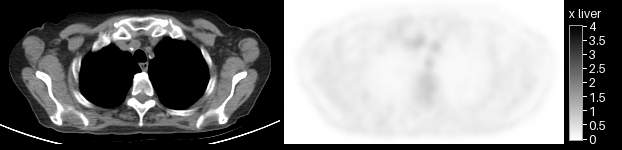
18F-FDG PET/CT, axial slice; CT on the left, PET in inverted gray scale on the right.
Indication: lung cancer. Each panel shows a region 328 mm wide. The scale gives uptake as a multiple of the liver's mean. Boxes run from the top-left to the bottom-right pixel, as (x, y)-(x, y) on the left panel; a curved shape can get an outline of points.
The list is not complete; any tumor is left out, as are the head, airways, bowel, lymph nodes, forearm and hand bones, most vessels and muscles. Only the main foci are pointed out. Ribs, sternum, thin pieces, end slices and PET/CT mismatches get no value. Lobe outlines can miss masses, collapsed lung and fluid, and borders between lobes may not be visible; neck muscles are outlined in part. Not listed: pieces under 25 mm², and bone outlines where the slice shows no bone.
The slice passes through the chest.
Outlined structures:
Left upper lobe: (148, 38)-(207, 109); mean uptake 0.1 times the liver's
Right upper lobe: (80, 46)-(139, 106); mean uptake 0.1 times the liver's
Left deep back muscles: (145, 109)-(165, 124)
Right deep back muscles: (116, 109)-(137, 123)
Left clavicle: (152, 27)-(165, 35)
Right clavicle: (113, 27)-(130, 38)
Left scapula: outline (243, 71) (246, 73) (245, 76) (235, 84) (224, 106) (223, 112) (226, 120) (221, 123) (218, 116) (212, 113) (198, 125) (197, 120) (201, 116) (210, 109) (219, 107) (229, 96) (233, 77)
Right scapula: outline (38, 71) (50, 78) (53, 96) (63, 106) (64, 104) (71, 106) (80, 112) (87, 120) (86, 124) (81, 117) (71, 111) (64, 111) (61, 114) (60, 123) (52, 120) (57, 107) (49, 95) (47, 85) (36, 75)
Sternum: (120, 17)-(160, 30)
Vertebra: (132, 74)-(152, 95) and outline (129, 101) (136, 101) (140, 104) (153, 102) (153, 105) (144, 112) (141, 118) (141, 125) (139, 124) (140, 116) (138, 112) (128, 104)
Right ribs: (93, 35)-(110, 50) and (73, 60)-(79, 79) and (75, 92)-(91, 106)
Left ribs: (169, 26)-(184, 39) and (201, 49)-(211, 65) and (206, 79)-(213, 94) and (166, 108)-(191, 115)